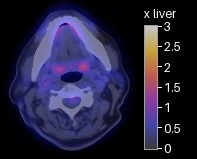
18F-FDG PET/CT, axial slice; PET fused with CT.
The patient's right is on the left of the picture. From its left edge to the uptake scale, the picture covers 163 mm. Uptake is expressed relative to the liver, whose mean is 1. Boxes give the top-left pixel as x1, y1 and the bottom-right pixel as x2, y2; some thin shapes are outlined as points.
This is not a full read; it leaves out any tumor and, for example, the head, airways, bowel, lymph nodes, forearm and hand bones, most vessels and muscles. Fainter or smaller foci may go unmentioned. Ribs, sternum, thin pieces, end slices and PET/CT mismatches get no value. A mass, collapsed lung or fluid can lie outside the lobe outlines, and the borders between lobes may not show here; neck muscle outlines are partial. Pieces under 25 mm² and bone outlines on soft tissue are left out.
Level of the upper cervical spine.
| Structure | Location |
|---|---|
| cervical vertebra | x1=50 y1=86 x2=92 y2=117 |
There is a focus of increased uptake at the level of the upper neck, left of the midline, in front of the spine (up to 1.5 x liver), at x1=81 y1=65 x2=85 y2=68.